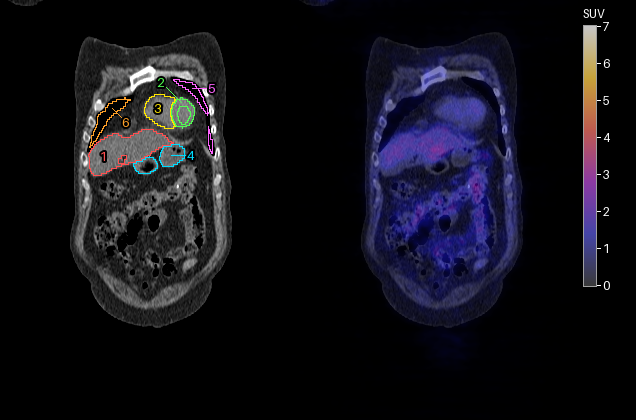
[18F]FDG PET/CT, coronal reformat; left: CT; right: fused PET/CT.
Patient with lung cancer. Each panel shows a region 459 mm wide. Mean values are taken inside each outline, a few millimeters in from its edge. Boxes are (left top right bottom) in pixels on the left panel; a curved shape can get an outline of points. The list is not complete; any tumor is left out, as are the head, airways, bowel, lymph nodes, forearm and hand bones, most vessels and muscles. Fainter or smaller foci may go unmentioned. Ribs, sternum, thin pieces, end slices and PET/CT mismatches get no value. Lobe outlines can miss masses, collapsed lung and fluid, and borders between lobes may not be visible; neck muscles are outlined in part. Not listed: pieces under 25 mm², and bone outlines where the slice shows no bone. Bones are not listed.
The plane lies in the front part of the trunk.
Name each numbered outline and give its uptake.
1: liver, SUVmean about 1.6
2: myocardium
3: right ventricle, SUVmean about 1.1, below the liver
4: stomach, SUVmean about 0.8, below the liver
5: left upper lobe
6: right middle lobe, SUVmean about 0.4, well below the liver
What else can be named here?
Left ventricle: (178 107 189 123); SUVmean about 1.4, similar to the liver